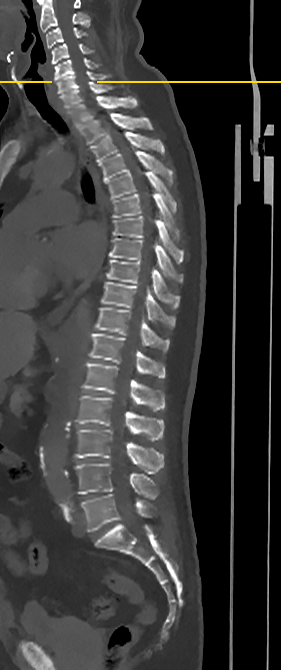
Sagittal CT along the spine; the yellow line, broken over the vertebra, marks the level of the next picture.
The line crosses the C6 vertebral body.
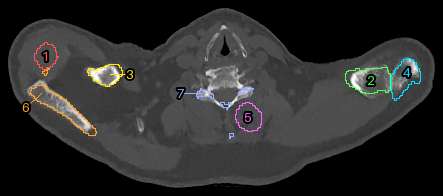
Transverse CT slice, bone window.
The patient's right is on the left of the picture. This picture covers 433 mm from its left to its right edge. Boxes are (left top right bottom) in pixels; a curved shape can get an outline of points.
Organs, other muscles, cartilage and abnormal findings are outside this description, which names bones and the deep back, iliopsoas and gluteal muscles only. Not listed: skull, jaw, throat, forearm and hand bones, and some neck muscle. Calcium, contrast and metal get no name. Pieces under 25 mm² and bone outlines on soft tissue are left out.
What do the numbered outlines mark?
1: right humerus
2: left clavicle
3: right clavicle
4: left scapula
5: left deep back muscles (part)
6: right scapula
7: C7 vertebra
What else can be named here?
C6 vertebra: (194 68 254 90) and (237 90 253 98) and (199 97 213 101)
Right deep back muscles (part): (191 106 218 135)